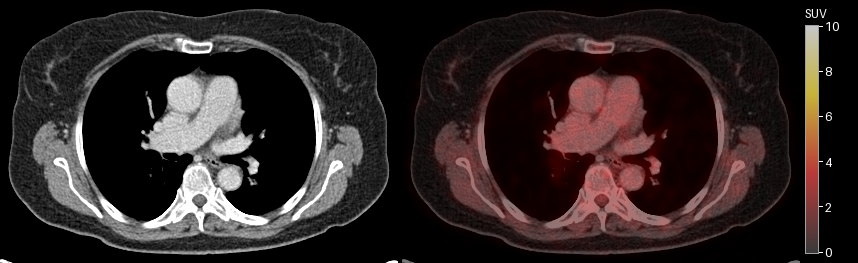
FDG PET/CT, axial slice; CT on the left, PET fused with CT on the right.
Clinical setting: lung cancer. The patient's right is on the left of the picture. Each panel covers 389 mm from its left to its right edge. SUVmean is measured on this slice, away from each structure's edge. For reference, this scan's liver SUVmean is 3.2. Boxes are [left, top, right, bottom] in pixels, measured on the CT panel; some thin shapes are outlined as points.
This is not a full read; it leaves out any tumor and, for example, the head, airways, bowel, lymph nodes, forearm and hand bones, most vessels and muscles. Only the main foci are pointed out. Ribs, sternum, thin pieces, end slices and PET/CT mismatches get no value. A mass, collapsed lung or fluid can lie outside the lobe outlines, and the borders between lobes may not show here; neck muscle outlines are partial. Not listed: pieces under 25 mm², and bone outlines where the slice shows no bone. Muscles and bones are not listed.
Thoracic level.
Lower lobe of the left lung [226, 156, 310, 214]: mean SUV 0.6, well below the liver. The lower lobe of the right lung is at [87, 153, 191, 220], mean SUV 0.6, well below the liver. Upper lobe of the left lung [201, 50, 314, 161]: mean SUV 0.5, well below the liver. The upper lobe of the right lung is at [83, 51, 203, 163], mean SUV 0.4, well below the liver. Aorta [167, 76, 202, 112] and [217, 167, 240, 190]: mean SUV 1.8, below the liver. The pulmonary artery is at [158, 76, 236, 149] and [251, 162, 259, 172], mean SUV 1.9, below the liver.